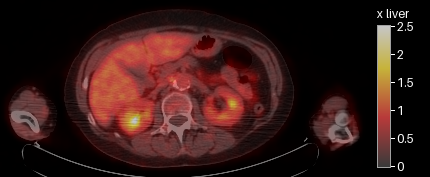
PET/CT with FDG, axial view; PET fused with CT.
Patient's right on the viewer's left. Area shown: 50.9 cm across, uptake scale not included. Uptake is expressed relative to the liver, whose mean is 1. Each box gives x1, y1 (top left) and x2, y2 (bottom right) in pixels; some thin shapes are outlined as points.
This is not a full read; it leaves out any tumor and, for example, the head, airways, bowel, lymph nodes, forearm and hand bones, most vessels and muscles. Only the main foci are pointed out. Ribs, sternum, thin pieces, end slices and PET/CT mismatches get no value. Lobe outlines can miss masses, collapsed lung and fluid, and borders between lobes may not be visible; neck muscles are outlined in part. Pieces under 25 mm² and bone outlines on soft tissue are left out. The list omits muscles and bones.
Abdomen.
Left kidney, x1=203 y1=86 x2=243 y2=125, mean uptake 1.1 times the liver's. Right kidney, x1=119 y1=99 x2=152 y2=133, mean uptake 1.4 times the liver's. The liver is at x1=89 y1=31 x2=202 y2=127, mean uptake on this slice 1.0 times the whole liver's mean. Pancreas at outline 187,55 196,60 197,64 181,64 165,76 160,76 161,68 165,64 176,63. Stomach x1=191 y1=33 x2=221 y2=57: mean uptake 0.5 times the liver's. Aorta, x1=170 y1=73 x2=189 y2=89, mean uptake 0.8 times the liver's. The inferior vena cava is at x1=157 y1=83 x2=164 y2=89.
On PET there is increased uptake at x1=131 y1=117 x2=137 y2=124, in or next to the right kidney (peak above 2.5 times the liver's mean, the top of the scale).